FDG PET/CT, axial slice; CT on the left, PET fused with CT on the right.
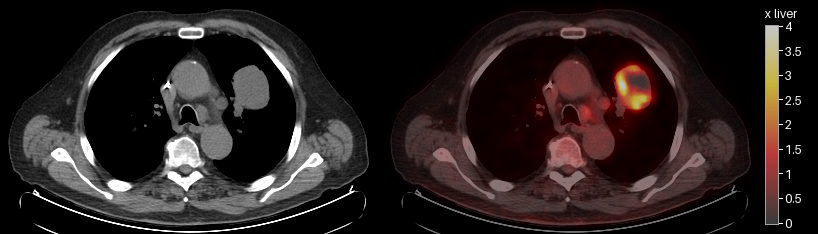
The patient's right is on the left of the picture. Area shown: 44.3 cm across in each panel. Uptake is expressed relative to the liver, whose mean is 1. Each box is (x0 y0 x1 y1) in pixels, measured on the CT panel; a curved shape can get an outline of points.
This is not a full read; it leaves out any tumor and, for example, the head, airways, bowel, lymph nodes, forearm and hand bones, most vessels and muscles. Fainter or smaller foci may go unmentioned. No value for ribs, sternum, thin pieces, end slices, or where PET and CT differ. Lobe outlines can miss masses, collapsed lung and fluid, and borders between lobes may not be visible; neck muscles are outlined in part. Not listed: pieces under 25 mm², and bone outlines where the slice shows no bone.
The slice passes through the chest.
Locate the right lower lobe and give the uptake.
At (103 142 164 180); mean uptake 0.2 times the liver's.
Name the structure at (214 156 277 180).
Left lower lobe, mean uptake 0.2 times the liver's.
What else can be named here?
Right deep back muscles: (152 182 181 201); mean uptake 0.3 times the liver's
Vertebrae (parts of two levels): (168 138 199 167) and (191 172 198 175) and (168 174 201 189); mean uptake 0.8 times the liver's
Left upper lobe: (196 35 295 161); mean uptake 0.2 times the liver's
Right ribs: (89 49 118 86) and (81 137 93 165) and (108 180 132 190)
Right scapula: outline 57,148 64,149 77,170 95,187 109,193 111,198 108,198 84,180 70,162 57,160 53,157 52,152
Aorta: (174 61 209 96) and (201 126 232 160); mean uptake 0.7 times the liver's
Sternum: (179 27 203 38)
Right upper lobe: (85 37 191 164); mean uptake 0.2 times the liver's
Left deep back muscles: (190 181 220 200); mean uptake 0.3 times the liver's
Left scapula: outline 314,153 319,155 322,159 321,162 315,166 302,168 286,185 262,199 271,189 282,186
Left ribs: outline 262,46 264,46 286,70 291,79 292,86 288,83 and (288 125 300 160) and (247 176 273 190)
An area of increased uptake lies in the left lung field, in or next to the left upper lobe, covering (233 64 270 111); peak above 4 times the liver's mean, the top of the scale. A focus of increased uptake lies in the chest, left of the midline, at (202 109 208 115); peak uptake 1.6 times the liver's mean.